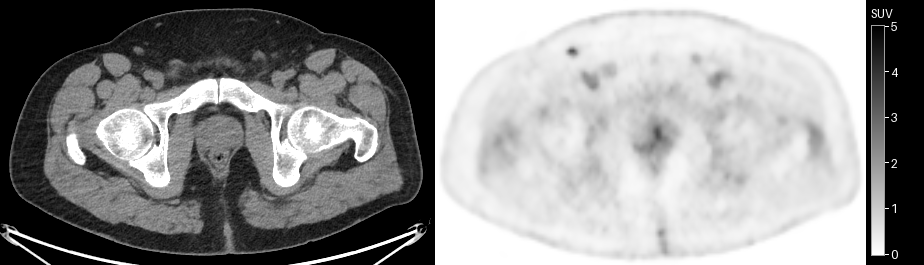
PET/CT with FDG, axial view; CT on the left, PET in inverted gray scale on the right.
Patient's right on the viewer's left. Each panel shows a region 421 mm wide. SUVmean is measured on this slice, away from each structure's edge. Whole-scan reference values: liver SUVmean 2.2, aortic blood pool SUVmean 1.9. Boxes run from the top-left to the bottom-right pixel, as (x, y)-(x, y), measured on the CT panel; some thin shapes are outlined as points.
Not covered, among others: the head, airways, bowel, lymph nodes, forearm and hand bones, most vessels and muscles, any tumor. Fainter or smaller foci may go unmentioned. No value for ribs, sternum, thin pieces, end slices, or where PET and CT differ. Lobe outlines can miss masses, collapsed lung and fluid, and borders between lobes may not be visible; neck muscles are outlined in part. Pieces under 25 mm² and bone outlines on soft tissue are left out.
Pelvic level.
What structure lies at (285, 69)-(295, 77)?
Left femoral artery.
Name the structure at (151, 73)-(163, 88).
Right external iliac or femoral vein.
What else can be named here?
Right gluteus medius: (49, 98)-(71, 147); mean SUV 0.9
Right femur: (95, 108)-(152, 161) and (67, 133)-(83, 163); mean SUV 0.5
Right gluteus maximus: (47, 154)-(199, 232); mean SUV 0.6
Left acetabulum, ischium and pubis: outline (222, 79) (239, 81) (257, 95) (290, 107) (281, 120) (279, 137) (291, 140) (307, 153) (299, 166) (298, 178) (291, 185) (280, 185) (273, 178) (269, 114) (263, 109) (248, 111) (221, 100) (219, 85); mean SUV 1.1
Right external iliac or femoral artery: (144, 71)-(152, 79)
Left gluteus maximus: (244, 151)-(397, 227); mean SUV 0.6
Right acetabulum, ischium and pubis: outline (206, 80) (213, 80) (216, 84) (213, 99) (169, 118) (166, 124) (169, 180) (164, 186) (152, 185) (141, 171) (129, 164) (130, 159) (145, 154) (160, 141) (158, 126) (145, 113) (144, 107) (170, 101); mean SUV 1.0
Left femur: (287, 106)-(376, 160); mean SUV 0.7
Left femoral vein: (271, 71)-(285, 87)
Left iliopsoas muscle: (298, 74)-(337, 108); mean SUV 0.7
Right iliopsoas muscle: (115, 75)-(143, 99); mean SUV 0.7